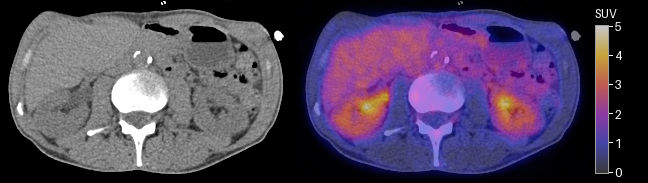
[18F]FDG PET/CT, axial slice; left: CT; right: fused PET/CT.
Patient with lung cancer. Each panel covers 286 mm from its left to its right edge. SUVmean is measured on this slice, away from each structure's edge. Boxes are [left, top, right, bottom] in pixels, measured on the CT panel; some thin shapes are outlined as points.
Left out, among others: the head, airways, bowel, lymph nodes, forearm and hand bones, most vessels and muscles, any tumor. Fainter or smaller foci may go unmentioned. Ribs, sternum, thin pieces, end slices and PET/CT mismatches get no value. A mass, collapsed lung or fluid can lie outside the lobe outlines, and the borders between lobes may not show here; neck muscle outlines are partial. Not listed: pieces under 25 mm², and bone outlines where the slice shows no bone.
The slice passes through the abdomen.
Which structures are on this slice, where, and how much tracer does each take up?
Structures:
- Left kidney: [194, 92, 247, 131]; SUVmean 2.6
- Right kidney: [34, 90, 87, 134]; SUVmean 2.8
- Liver: [25, 21, 136, 109]; SUVmean 2.4
- Stomach: [166, 26, 233, 66]; SUVmean 1.5
- Aorta: [134, 50, 151, 66]
- Inferior vena cava: [112, 59, 128, 71]
- Left deep back muscles: [145, 133, 205, 169]; SUVmean 0.6
- Right deep back muscles: [72, 135, 135, 168]; SUVmean 0.6
- Left psoas: [171, 78, 190, 123]; SUVmean 0.8
- Right psoas: [91, 79, 110, 123]; SUVmean 0.8
- Vertebra: [111, 75, 165, 111] and outline 120,121 137,130 155,124 153,132 149,132 142,139 141,165 137,165 136,141 128,132 123,132 and [88, 129, 101, 134]; SUVmean 1.8
- Right rib: [19, 102, 21, 114]
Increased uptake in or close to the left kidney lies at [203, 99, 212, 107]; peak SUV 4.6 in this picture. On PET there is increased uptake at [65, 102, 77, 111], in or next to the right kidney (peak SUV 4.9 in this picture).